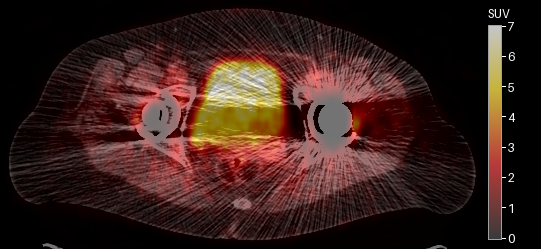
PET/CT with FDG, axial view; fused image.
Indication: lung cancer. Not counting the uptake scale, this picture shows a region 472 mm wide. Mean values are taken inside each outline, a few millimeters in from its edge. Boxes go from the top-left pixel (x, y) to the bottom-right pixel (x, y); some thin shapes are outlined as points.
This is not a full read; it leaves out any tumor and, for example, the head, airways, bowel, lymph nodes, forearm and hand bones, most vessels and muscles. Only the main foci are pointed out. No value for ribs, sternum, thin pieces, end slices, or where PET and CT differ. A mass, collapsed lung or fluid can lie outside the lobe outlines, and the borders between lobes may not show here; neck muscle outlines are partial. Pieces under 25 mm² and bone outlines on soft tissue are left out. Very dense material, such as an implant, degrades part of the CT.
The slice passes through the pelvis.
The urinary bladder is at (210, 65) to (277, 100), peak over SUV 7, where the scale ends. Left iliac or femoral artery: (318, 69) to (327, 77). The right iliac or femoral artery is at (167, 64) to (175, 72). The left iliac or femoral vein is at (305, 73) to (317, 82). The right iliac or femoral vein is at (176, 70) to (187, 82). Left gluteus maximus, outline (373, 164) (384, 166) (346, 188) (292, 208) (268, 208) (267, 201) (273, 193) (308, 176), SUVmean about 1.0. The right gluteus maximus is at (91, 147) to (209, 208), SUVmean about 1.1. The right iliopsoas is at (136, 59) to (163, 82), SUVmean about 1.0. Left hip bone (293, 83) to (352, 168): SUVmean about 0.9. The right hip bone is at (137, 84) to (195, 165), SUVmean about 1.2. Coccyx or lowest sacrum at (233, 198) to (250, 208). The left femur is at (317, 100) to (352, 142), SUVmean about 0.0. The right femur is at (141, 97) to (168, 131), SUVmean about 0.3.